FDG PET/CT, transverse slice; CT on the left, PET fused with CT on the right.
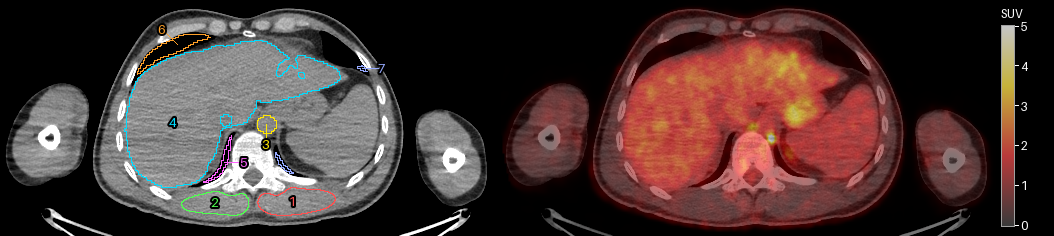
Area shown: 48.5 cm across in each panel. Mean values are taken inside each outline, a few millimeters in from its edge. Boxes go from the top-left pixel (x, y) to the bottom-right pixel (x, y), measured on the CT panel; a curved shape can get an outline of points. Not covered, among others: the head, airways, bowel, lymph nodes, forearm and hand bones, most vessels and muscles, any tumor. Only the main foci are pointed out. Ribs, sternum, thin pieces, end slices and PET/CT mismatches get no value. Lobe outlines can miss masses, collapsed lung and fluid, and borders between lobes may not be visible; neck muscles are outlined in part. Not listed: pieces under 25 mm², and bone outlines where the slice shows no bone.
Lower chest and upper abdomen.
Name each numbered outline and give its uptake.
1: left deep back muscles, SUVmean 0.6
2: right deep back muscles, SUVmean 0.7
3: aorta, SUVmean 1.7
4: liver, SUVmean 2.0
5: right lower lobe
6: right middle lobe
7: left lower lobe
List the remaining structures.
Left upper lobe: (321, 32) to (360, 67)
Spleen: (286, 85) to (377, 176); SUVmean 1.5
Stomach: (271, 91) to (327, 130); SUVmean 2.7
Inferior vena cava: (221, 115) to (230, 125)
Left humerus: (443, 148) to (464, 171); SUVmean 0.2
Right humerus: (38, 125) to (59, 149); SUVmean 0.3
Vertebra: (224, 133) to (283, 192); SUVmean 1.8
Right ribs: (126, 65) to (135, 85) and (118, 102) to (124, 120) and (117, 133) to (122, 150) and (125, 163) to (136, 180) and (203, 169) to (232, 188) and (151, 187) to (170, 199)
Left ribs: (358, 54) to (370, 69) and (377, 87) to (384, 104) and (382, 118) to (387, 132) and (375, 146) to (382, 162) and (347, 173) to (361, 186) and (288, 176) to (314, 183)
Focal uptake in the lower chest or upper abdomen, left of the midline, next to the spine and the aorta, at (268, 134) to (274, 144): peak above SUV 5, the top of the scale.